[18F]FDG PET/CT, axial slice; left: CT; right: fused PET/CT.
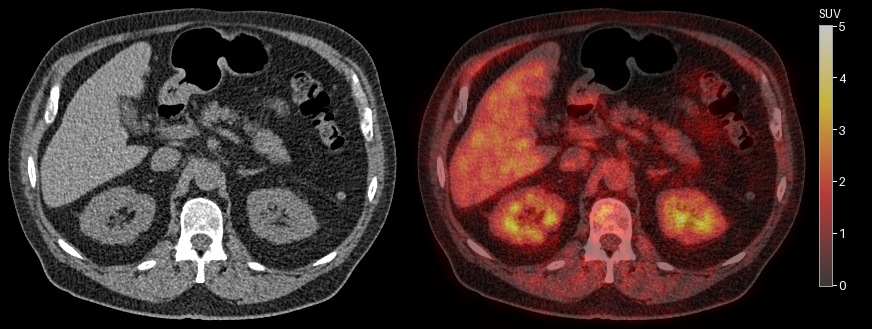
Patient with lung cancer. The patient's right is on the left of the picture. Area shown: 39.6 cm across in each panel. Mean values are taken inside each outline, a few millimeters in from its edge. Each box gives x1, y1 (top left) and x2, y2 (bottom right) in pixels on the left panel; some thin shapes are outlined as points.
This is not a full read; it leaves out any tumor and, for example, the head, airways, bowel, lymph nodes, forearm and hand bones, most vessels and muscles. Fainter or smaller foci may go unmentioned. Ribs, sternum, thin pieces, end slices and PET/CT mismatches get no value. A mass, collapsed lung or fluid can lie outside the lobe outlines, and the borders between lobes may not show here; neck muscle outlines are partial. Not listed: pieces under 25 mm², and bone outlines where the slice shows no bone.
Abdomen.
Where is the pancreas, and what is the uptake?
At x1=243 y1=118 x2=289 y2=163 and x1=198 y1=101 x2=238 y2=126; SUVmean about 1.0.
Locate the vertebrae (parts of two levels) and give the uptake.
At x1=175 y1=198 x2=225 y2=260 and outline 192,252 195,253 195,257 198,259 202,259 207,252 214,252 217,255 217,258 203,261 203,282 196,282 198,261 195,258 184,258 187,253; SUVmean about 1.9.
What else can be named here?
Liver: x1=41 y1=41 x2=151 y2=206; SUVmean about 1.9
Gallbladder: x1=118 y1=96 x2=137 y2=128
Right kidney: x1=79 y1=187 x2=155 y2=243; SUVmean about 2.4
Right ribs: x1=29 y1=156 x2=34 y2=185 and x1=58 y1=239 x2=79 y2=256 and x1=137 y1=261 x2=155 y2=268
Left kidney: x1=247 y1=187 x2=317 y2=243; SUVmean about 2.2
Left deep back muscles: x1=209 y1=258 x2=291 y2=300; SUVmean about 1.0
Portal and splenic vein: x1=161 y1=126 x2=198 y2=138 and x1=215 y1=127 x2=240 y2=143
Stomach: x1=159 y1=27 x2=269 y2=105; SUVmean about 0.1
Left ribs: x1=362 y1=118 x2=371 y2=138 and x1=369 y1=177 x2=375 y2=199 and x1=314 y1=252 x2=336 y2=264 and x1=250 y1=263 x2=265 y2=269
Left adrenal gland: x1=238 y1=166 x2=263 y2=177
Inferior vena cava: x1=152 y1=147 x2=180 y2=171; SUVmean about 1.4
Aorta: x1=195 y1=162 x2=222 y2=189; SUVmean about 1.7
Right deep back muscles: x1=109 y1=259 x2=192 y2=297; SUVmean about 1.1